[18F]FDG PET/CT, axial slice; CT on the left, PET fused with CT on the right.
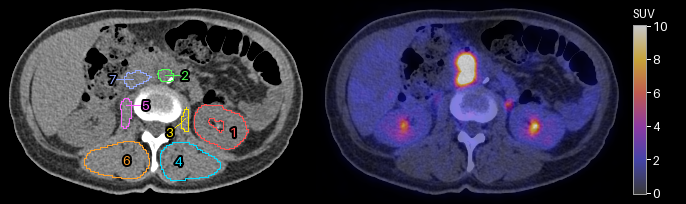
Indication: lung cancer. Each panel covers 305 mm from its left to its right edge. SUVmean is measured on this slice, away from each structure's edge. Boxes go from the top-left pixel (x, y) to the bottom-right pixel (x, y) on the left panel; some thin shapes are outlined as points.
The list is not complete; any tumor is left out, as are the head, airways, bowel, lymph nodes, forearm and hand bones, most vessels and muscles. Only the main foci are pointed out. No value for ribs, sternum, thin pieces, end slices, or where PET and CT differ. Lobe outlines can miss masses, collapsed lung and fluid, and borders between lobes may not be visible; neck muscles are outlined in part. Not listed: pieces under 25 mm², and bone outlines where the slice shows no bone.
Abdominal level.
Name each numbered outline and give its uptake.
1: left kidney, SUVmean about 2.5, above the liver
2: aorta
3: left psoas
4: left deep back muscles, SUVmean about 0.8
5: right psoas
6: right deep back muscles, SUVmean about 0.8
7: inferior vena cava
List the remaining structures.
Right kidney: (58, 109) to (114, 146); SUVmean about 2.7, above the liver
Liver: (32, 25) to (99, 135)
Vertebra: outline (140, 95) (145, 95) (142, 104) (143, 111) (147, 115) (171, 113) (174, 111) (175, 102) (179, 105) (179, 115) (169, 121) (141, 118) (134, 109) (135, 101) and outline (146, 132) (154, 138) (161, 135) (168, 136) (166, 141) (163, 141) (157, 147) (154, 155) (156, 169) (153, 171) (152, 150) (149, 142) (143, 140) (143, 135)
On PET there is increased uptake at (189, 101) to (195, 108) and (211, 118) to (225, 136), in or next to the left kidney (highest among them: peak SUV 9.9 in this picture). On PET there is increased uptake at (82, 118) to (93, 136), in or next to the right kidney (peak SUV 7.6 in this picture).
There is increased uptake at (138, 51) to (160, 87) (peak over SUV 10, where the scale ends).